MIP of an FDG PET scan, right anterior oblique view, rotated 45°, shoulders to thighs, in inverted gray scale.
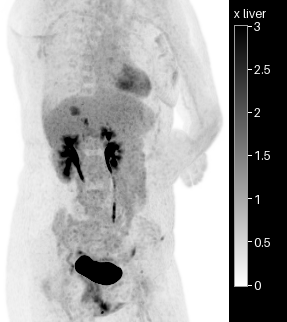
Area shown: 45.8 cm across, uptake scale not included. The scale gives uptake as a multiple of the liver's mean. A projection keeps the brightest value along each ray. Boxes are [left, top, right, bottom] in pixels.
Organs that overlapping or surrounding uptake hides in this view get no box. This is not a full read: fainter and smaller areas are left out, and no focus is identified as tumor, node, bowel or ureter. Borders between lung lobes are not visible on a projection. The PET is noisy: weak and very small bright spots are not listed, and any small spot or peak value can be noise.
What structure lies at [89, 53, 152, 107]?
Heart, up to 2.5 x liver.
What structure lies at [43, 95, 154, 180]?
Liver, around 1.5 on the scale as projected.
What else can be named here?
Bladder: [73, 254, 124, 286]; peak above the display maximum of 3 x liver
Left kidney: [96, 125, 133, 185]; peak above the display maximum of 3 x liver
Right kidney: [53, 142, 90, 201]; peak above the display maximum of 3 x liver
A focus of increased uptake lies in the region below the hip bones, near the midline, at [93, 294, 109, 311]; peak above the display maximum of 3 x liver.